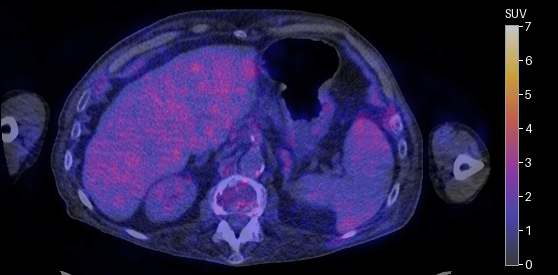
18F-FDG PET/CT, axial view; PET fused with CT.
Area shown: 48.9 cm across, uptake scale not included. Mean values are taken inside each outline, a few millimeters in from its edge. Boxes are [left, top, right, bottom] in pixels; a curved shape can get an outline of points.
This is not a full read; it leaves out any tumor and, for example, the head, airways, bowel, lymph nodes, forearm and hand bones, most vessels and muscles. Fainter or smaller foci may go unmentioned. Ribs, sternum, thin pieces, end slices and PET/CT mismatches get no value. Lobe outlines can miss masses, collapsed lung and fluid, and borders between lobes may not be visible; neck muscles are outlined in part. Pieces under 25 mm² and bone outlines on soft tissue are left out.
The slice passes through the abdomen.
Left adrenal gland at [281, 150, 293, 186]. Right adrenal gland at [191, 153, 208, 166]. The right kidney is at [146, 176, 196, 222], SUVmean about 1.8, similar to the liver. The liver is at [83, 46, 256, 220], SUVmean about 2.1. Pancreas at [263, 101, 277, 119]. Spleen [288, 120, 393, 232]: SUVmean about 1.7, below the liver. Stomach, [263, 36, 339, 152], SUVmean about 0.5, well below the liver. The aorta is at [240, 150, 263, 175], SUVmean about 1.5, below the liver. The inferior vena cava is at [192, 140, 217, 154], SUVmean about 1.9, similar to the liver. Left deep back muscles, [244, 235, 310, 263], SUVmean about 0.7. Right deep back muscles [186, 237, 225, 260]: SUVmean about 0.6. The left psoas is at [269, 193, 276, 216]. Right psoas at [200, 200, 210, 220]. Left humerus [453, 154, 482, 179]: SUVmean about 0.7. Right humerus [1, 116, 17, 141]: SUVmean about 0.5. Vertebrae (parts of two levels), outline 234,175 243,176 248,180 260,184 265,189 265,199 258,197 254,187 247,182 240,180 236,185 231,186 228,183 220,190 220,194 219,191 216,193 216,203 225,212 223,214 215,212 212,206 214,195 217,191 215,189 221,181 227,180 and [244, 197, 265, 242] and [212, 221, 228, 242] and [221, 227, 253, 263], SUVmean about 1.2. Right ribs: [77, 92, 88, 111] and [71, 124, 79, 137] and [64, 152, 71, 169] and [78, 190, 91, 209] and [127, 230, 146, 239]. Left ribs: [392, 116, 402, 132] and [398, 141, 405, 157] and [388, 184, 397, 205] and [341, 232, 354, 237].